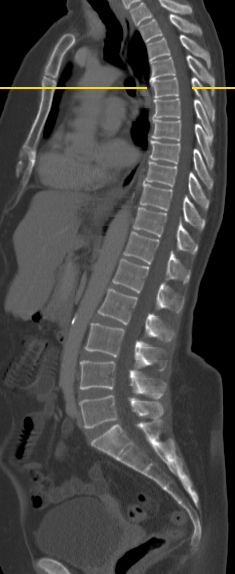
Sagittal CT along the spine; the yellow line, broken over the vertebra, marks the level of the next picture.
The line crosses the T5 vertebral body.
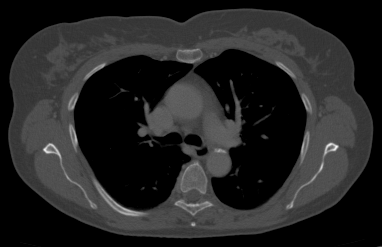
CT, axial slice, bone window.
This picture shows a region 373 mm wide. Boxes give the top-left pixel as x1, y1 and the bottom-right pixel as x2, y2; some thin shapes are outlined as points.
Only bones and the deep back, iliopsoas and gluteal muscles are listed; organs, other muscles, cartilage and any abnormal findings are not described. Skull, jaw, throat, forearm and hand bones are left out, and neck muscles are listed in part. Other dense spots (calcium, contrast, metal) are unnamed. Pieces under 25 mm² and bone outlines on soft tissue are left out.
T5: x1=180 y1=163 x2=206 y2=192 and x1=175 y1=200 x2=212 y2=214. The left rib 3 is at x1=277 y1=63 x2=294 y2=77. Left rib 4: x1=301 y1=93 x2=311 y2=112. Left rib 5: x1=300 y1=132 x2=308 y2=163. Right rib 3 at x1=84 y1=63 x2=105 y2=79. Right rib 4: x1=69 y1=93 x2=77 y2=109. Right rib 5 at x1=69 y1=124 x2=77 y2=151. Right rib 6: outline 93,180 97,181 98,185 116,204 124,209 145,214 130,216 116,211 101,196. Sternum: x1=176 y1=49 x2=202 y2=62. Left scapula: outline 329,142 335,143 338,147 326,154 322,169 311,182 299,190 292,206 286,208 299,187 306,183 318,170 324,148. Right scapula at outline 48,143 52,143 58,149 67,175 82,187 96,208 91,206 82,190 67,179 59,158 53,153 44,152 43,148. Left paraspinal muscles at x1=198 y1=210 x2=225 y2=225. The right paraspinal muscles are at x1=160 y1=209 x2=188 y2=223.